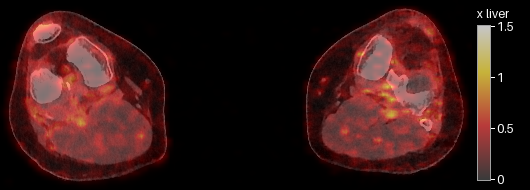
[18F]FDG PET/CT, transverse slice; PET fused with CT.
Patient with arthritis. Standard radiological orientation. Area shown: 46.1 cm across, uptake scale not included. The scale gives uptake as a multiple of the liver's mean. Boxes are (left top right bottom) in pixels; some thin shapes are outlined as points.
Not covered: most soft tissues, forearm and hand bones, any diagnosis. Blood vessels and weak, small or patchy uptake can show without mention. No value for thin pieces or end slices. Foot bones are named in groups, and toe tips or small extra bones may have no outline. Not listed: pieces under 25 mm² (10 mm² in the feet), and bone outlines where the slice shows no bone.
Level of the knees.
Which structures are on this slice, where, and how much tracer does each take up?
Left femur, (358 33 392 82), mean uptake 0.2 times the liver's. The right femur is at (66 37 111 86) and (31 64 64 105), mean uptake 0.2 times the liver's. Left fibula at (419 118 432 129). Right patella (34 23 61 42): mean uptake 0.3 times the liver's. Left tibia (387 69 431 114): mean uptake 0.2 times the liver's. Right tibia at (66 84 74 94).